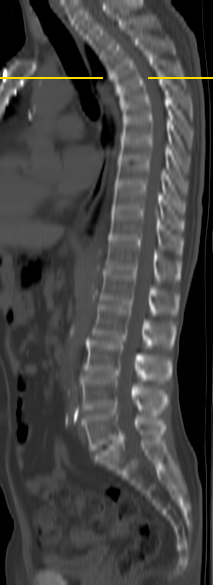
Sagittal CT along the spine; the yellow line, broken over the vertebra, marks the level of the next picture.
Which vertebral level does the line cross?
Level: T4.
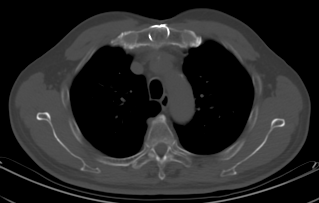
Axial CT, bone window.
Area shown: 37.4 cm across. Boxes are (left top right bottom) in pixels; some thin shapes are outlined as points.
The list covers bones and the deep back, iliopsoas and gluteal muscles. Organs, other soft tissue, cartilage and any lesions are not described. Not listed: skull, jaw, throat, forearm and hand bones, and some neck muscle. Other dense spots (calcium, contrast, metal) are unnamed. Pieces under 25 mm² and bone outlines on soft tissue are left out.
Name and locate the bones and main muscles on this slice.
[{"structure": "T4 vertebra", "location": "(147 117 173 146) and (157 161 166 179)"}, {"structure": "part of T5", "location": "outline 152,147 160,158 170,147 174,153 187,159 189,165 186,166 174,160 159,161 153,158 134,168 133,165 138,160 148,157"}, {"structure": "left 1st rib", "location": "(196 40 201 45)"}, {"structure": "left 2nd rib", "location": "(224 41 241 60)"}, {"structure": "left 3rd rib", "location": "(253 77 261 92)"}, {"structure": "left 4th rib", "location": "(248 109 257 128)"}, {"structure": "left 5th rib", "location": "(220 142 243 159) and (174 142 187 155)"}, {"structure": "right 1st rib", "location": "(111 36 119 42)"}, {"structure": "right 2nd rib", "location": "(75 49 93 71)"}, {"structure": "right 3rd rib", "location": "(62 89 68 107)"}, {"structure": "right 4th rib", "location": "(70 120 81 142)"}, {"structure": "right 5th rib", "location": "outline 146,143 149,147 147,153 127,165 113,165 100,161 102,157 130,158 139,153"}, {"structure": "sternum", "location": "(134 24 183 47)"}, {"structure": "left scapula", "location": "outline 275,118 283,119 284,125 273,128 265,142 236,166 235,173 222,173 248,156 264,140 271,121"}, {"structure": "right scapula", "location": "outline 39,112 47,112 50,115 51,124 57,137 73,154 87,165 93,168 97,167 99,171 82,169 82,162 56,139 50,124 43,119 37,119 36,116"}, {"structure": "left deep back muscles", "location": "(166 163 188 177)"}, {"structure": "right deep back muscles", "location": "(134 163 157 178)"}]